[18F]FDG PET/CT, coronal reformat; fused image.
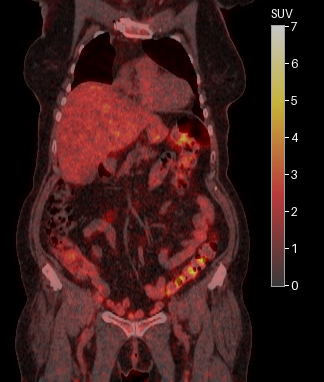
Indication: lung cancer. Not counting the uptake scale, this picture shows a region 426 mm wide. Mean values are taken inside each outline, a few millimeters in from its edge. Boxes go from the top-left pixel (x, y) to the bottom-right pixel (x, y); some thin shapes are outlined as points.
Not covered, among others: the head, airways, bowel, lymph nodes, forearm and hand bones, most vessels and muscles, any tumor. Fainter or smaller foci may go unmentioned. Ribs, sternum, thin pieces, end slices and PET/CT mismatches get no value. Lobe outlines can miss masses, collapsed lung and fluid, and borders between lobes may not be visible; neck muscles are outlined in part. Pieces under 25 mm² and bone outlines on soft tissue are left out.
The plane lies in the front part of the trunk.
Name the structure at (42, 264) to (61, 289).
Right ilium, SUVmean 1.4.
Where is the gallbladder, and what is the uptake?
At (78, 169) to (94, 183); SUVmean 1.3, below the liver.
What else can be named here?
Sternum: (122, 17) to (151, 38)
Right external iliac or femoral artery: (94, 292) to (99, 299)
Left iliopsoas: (177, 270) to (214, 332); SUVmean 0.9
Left pubic bone: (136, 313) to (166, 336); SUVmean 1.6
Right lower lobe: (71, 79) to (79, 89)
Left ilium: (209, 264) to (225, 287); SUVmean 1.4
Right ribs: (94, 32) to (102, 36) and (79, 45) to (82, 53) and (71, 64) to (74, 72) and (66, 84) to (70, 91) and (62, 97) to (65, 104) and (56, 112) to (60, 119) and (52, 140) to (55, 151)
Left upper lobe: (143, 39) to (196, 94) and (193, 97) to (203, 117); SUVmean 0.4, well below the liver
Right ventricle: (124, 64) to (166, 111); SUVmean 1.5, below the liver
Left ribs: (171, 36) to (179, 42) and (188, 54) to (192, 63) and (196, 75) to (199, 83) and (199, 95) to (201, 104) and (202, 110) to (206, 117) and (209, 125) to (211, 134) and (210, 150) to (214, 160)
Right iliopsoas: (62, 279) to (91, 336); SUVmean 0.9
Right external iliac or femoral vein: (94, 298) to (101, 308)
Stomach: (146, 122) to (167, 143); SUVmean 2.3, similar to the liver
Myocardium: (155, 73) to (190, 109); SUVmean 1.2, below the liver
Right pubic bone: (101, 311) to (134, 336); SUVmean 1.6
Liver: (57, 82) to (159, 183); SUVmean 2.2
Left external iliac or femoral artery: (171, 296) to (176, 302)
Pancreas: outline (137, 146) (147, 146) (156, 154) (151, 158) (141, 158) (138, 162) (133, 162) (127, 173) (117, 177) (116, 174) (127, 158) (127, 154); SUVmean 1.3, below the liver
Left ventricle: (162, 79) to (185, 106); SUVmean 1.1, below the liver
Right upper lobe: (75, 34) to (113, 80); SUVmean 0.3, well below the liver
Pulmonary artery: (138, 58) to (154, 65)
Left external iliac or femoral vein: (168, 300) to (179, 330)
Right middle lobe: (75, 75) to (87, 81) and (102, 79) to (110, 83)
Further areas of uptake in the abdomen or pelvis: (180, 135) to (184, 141); peak SUV 4.4 in this picture.